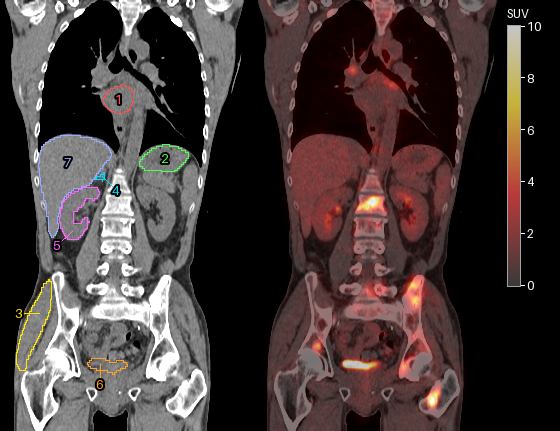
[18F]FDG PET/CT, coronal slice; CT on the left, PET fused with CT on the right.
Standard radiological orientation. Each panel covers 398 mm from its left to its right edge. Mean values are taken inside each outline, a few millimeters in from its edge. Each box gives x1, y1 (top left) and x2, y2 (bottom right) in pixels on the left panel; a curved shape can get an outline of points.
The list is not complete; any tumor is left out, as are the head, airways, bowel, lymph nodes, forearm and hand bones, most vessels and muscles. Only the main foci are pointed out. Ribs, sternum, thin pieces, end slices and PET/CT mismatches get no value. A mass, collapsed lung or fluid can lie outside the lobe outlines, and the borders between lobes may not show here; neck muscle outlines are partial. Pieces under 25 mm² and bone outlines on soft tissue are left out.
The plane lies in the middle of the trunk.
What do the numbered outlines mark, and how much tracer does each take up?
1: left atrium, SUVmean 1.1
2: stomach, SUVmean 1.5
3: right gluteus medius, SUVmean 0.7
4: right adrenal gland
5: right kidney, SUVmean 1.9
6: urinary bladder, peak above SUV 10, the top of the scale
7: liver, SUVmean 1.7
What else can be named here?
Left adrenal gland: x1=137 y1=174 x2=141 y2=181
Left kidney: x1=135 y1=186 x2=174 y2=241; SUVmean 1.8
Left lower lobe: x1=139 y1=97 x2=203 y2=164; SUVmean 0.5
Right lower lobe: x1=38 y1=96 x2=118 y2=151; SUVmean 0.5
Right middle lobe: x1=41 y1=77 x2=96 y2=110; SUVmean 0.5
Left upper lobe: x1=137 y1=7 x2=203 y2=104; SUVmean 0.5
Right upper lobe: x1=45 y1=2 x2=120 y2=80; SUVmean 0.5
Pancreas: x1=165 y1=186 x2=172 y2=192
Spleen: x1=181 y1=163 x2=197 y2=209 and x1=143 y1=171 x2=169 y2=186; SUVmean 1.5
Aorta: x1=123 y1=107 x2=142 y2=173 and x1=134 y1=41 x2=148 y2=59; SUVmean 1.2
Inferior vena cava: x1=100 y1=167 x2=104 y2=173
Pulmonary artery: x1=93 y1=71 x2=113 y2=83 and x1=142 y1=62 x2=155 y2=76; SUVmean 1.0
Left gluteus medius: x1=170 y1=281 x2=203 y2=366; SUVmean 0.8
Left gluteus minimus: outline 170,315 185,348 188,350 188,364 182,361 170,333; SUVmean 1.1
Right gluteus minimus: outline 53,311 56,315 56,325 52,336 36,363 33,366 29,366 29,362 41,337 45,333; SUVmean 0.7
Left psoas: x1=134 y1=202 x2=150 y2=271; SUVmean 0.7
Right psoas: x1=76 y1=206 x2=99 y2=282; SUVmean 0.7
Right iliacus: x1=62 y1=290 x2=73 y2=306
Left ilium and acetabulum: x1=146 y1=275 x2=177 y2=379; SUVmean 1.7 outside the foci
Left inferior pubic (ischiopubic) ramus: x1=127 y1=386 x2=139 y2=400; SUVmean 0.6
Right ilium and acetabulum: x1=45 y1=272 x2=79 y2=378; SUVmean 1.0 outside the focus
Right inferior pubic (ischiopubic) ramus: x1=85 y1=388 x2=96 y2=400; SUVmean 0.5
Sacrum: x1=92 y1=302 x2=149 y2=323; SUVmean 1.6
Left clavicle: x1=168 y1=0 x2=177 y2=5
Right clavicle: x1=68 y1=0 x2=77 y2=6
Left femur: x1=159 y1=358 x2=205 y2=417; SUVmean 0.4 away from the focus
Right femur: x1=21 y1=354 x2=69 y2=430; SUVmean 0.4
Left humerus: x1=204 y1=0 x2=232 y2=12; SUVmean 0.2
Right humerus: x1=14 y1=0 x2=45 y2=16; SUVmean 0.2
Left scapula: x1=186 y1=0 x2=194 y2=6 and x1=207 y1=7 x2=214 y2=14
Right scapula: x1=29 y1=9 x2=44 y2=25 and x1=55 y1=2 x2=62 y2=12; SUVmean 0.9
Vertebrae (parts of 9 levels): x1=120 y1=0 x2=140 y2=3 and x1=120 y1=2 x2=139 y2=20 and x1=123 y1=19 x2=134 y2=33 and x1=108 y1=174 x2=129 y2=192 and x1=101 y1=195 x2=131 y2=215 and x1=101 y1=217 x2=133 y2=235 and x1=101 y1=240 x2=131 y2=252 and x1=108 y1=255 x2=114 y2=258 and x1=117 y1=255 x2=121 y2=258 and x1=97 y1=262 x2=107 y2=273 and x1=122 y1=264 x2=136 y2=274 and x1=87 y1=283 x2=125 y2=301 and x1=120 y1=285 x2=143 y2=295; SUVmean 1.7 away from the focus
Right ribs: x1=112 y1=2 x2=119 y2=8 and x1=74 y1=9 x2=83 y2=18 and x1=60 y1=22 x2=67 y2=31 and x1=48 y1=43 x2=53 y2=51 and x1=41 y1=64 x2=47 y2=72 and x1=39 y1=81 x2=42 y2=89 and x1=36 y1=99 x2=40 y2=110 and x1=34 y1=124 x2=39 y2=138 and x1=34 y1=150 x2=37 y2=162 and x1=34 y1=176 x2=38 y2=185 and x1=41 y1=202 x2=44 y2=207
Left ribs: x1=141 y1=4 x2=149 y2=12 and x1=170 y1=17 x2=181 y2=27 and x1=186 y1=32 x2=194 y2=40 and x1=198 y1=54 x2=202 y2=63 and x1=201 y1=71 x2=205 y2=80 and x1=203 y1=88 x2=207 y2=96 and x1=204 y1=105 x2=209 y2=117 and x1=203 y1=126 x2=207 y2=140 and x1=203 y1=150 x2=205 y2=162 and x1=198 y1=176 x2=202 y2=186 and x1=189 y1=202 x2=193 y2=211
Increased uptake in or close to the left kidney lies at x1=152 y1=197 x2=156 y2=203; peak SUV 5.2 in this picture. On PET there is increased uptake at x1=73 y1=214 x2=76 y2=222 and x1=82 y1=206 x2=86 y2=211, in or next to the right kidney (brightest of these: peak SUV 5.7 in this picture).
A focus of increased uptake lies in the spine, at x1=103 y1=197 x2=129 y2=211; peak above SUV 10, the top of the scale. Focal uptake in the left femur, at x1=173 y1=390 x2=185 y2=406: peak above SUV 10, the top of the scale. A focus of increased uptake lies in the left ilium, at x1=153 y1=279 x2=167 y2=306; peak SUV 7.2 in this picture. There is a focus of increased uptake in the right hip bone (peak SUV 5.6 in this picture), at x1=60 y1=343 x2=67 y2=349. There is a focus of increased uptake in the left hip bone (peak SUV 5.4 in this picture), at x1=148 y1=362 x2=153 y2=370. Focal uptake in the chest, right of the midline, next to the pulmonary artery and the right upper lobe, at x1=95 y1=66 x2=103 y2=72: peak SUV 4.8 in this picture.